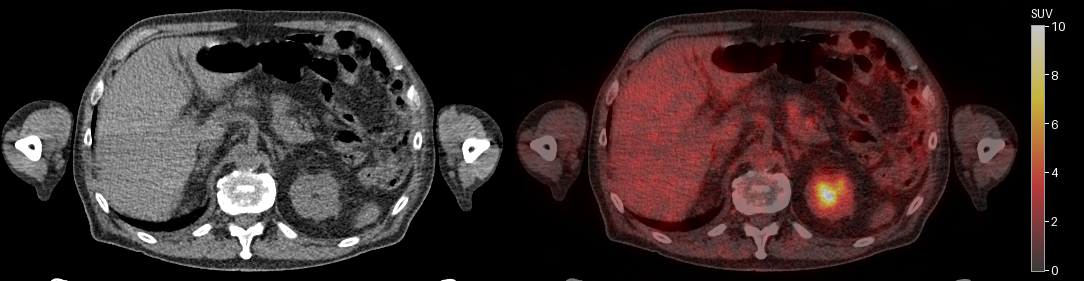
[18F]FDG PET/CT, axial view; CT on the left, PET fused with CT on the right.
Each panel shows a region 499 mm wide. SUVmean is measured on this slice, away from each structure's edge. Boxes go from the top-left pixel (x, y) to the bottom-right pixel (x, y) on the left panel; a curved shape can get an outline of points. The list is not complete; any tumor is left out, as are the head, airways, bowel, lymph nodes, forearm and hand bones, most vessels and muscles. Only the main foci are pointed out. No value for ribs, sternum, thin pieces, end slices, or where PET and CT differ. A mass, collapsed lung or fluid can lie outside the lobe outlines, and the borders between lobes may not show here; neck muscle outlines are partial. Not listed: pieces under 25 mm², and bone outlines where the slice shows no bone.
The slice passes through the abdomen.
Left adrenal at (275, 144) to (293, 160). Right adrenal: (195, 150) to (214, 170). Left kidney (289, 173) to (339, 220): mean SUV 4.9. Liver, (95, 37) to (223, 221), mean SUV 2.2. Lower lobe of the right lung at (157, 218) to (190, 227) and (138, 224) to (151, 227). The pancreas is at (235, 87) to (254, 106). The spleen is at (355, 204) to (379, 227). Stomach with its contents, (192, 45) to (253, 86), mean SUV 1.1. Aorta (234, 145) to (260, 170): mean SUV 2.0. The IVC is at (200, 133) to (222, 150), mean SUV 2.1. Portal or splenic vein at (183, 110) to (197, 126) and (244, 102) to (254, 104). Left paraspinal muscles (254, 233) to (328, 258): mean SUV 1.0. Right paraspinal muscles, (169, 234) to (237, 257), mean SUV 1.1. The left humerus is at (462, 138) to (489, 162), mean SUV 0.5. Right humerus (16, 135) to (41, 160): mean SUV 0.6. The vertebrae (parts of two levels) are at (232, 171) to (240, 175) and (251, 174) to (274, 193) and outline (220, 191) (227, 196) (232, 207) (236, 205) (238, 208) (254, 210) (259, 208) (271, 193) (274, 194) (273, 203) (259, 212) (247, 210) (236, 213) (226, 212) (218, 203) and (231, 225) to (260, 258). Right ribs at (91, 81) to (103, 103) and (84, 128) to (91, 144) and (95, 193) to (108, 210) and (192, 224) to (210, 235) and (138, 233) to (154, 241). The left ribs are at (408, 87) to (419, 104) and (414, 133) to (420, 147) and (394, 196) to (407, 213) and (278, 223) to (296, 237) and (340, 238) to (359, 246).
Increased uptake in or close to the left kidney lies at (300, 178) to (331, 209); peak above the display maximum of SUV 10.